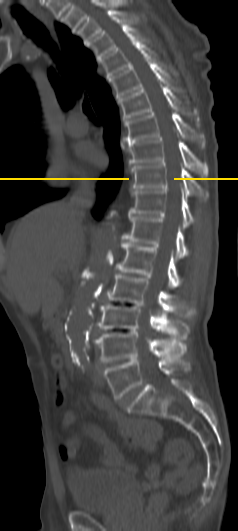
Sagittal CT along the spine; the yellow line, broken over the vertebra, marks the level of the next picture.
Level: T10.
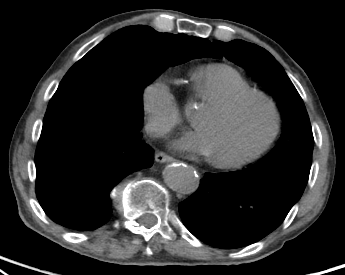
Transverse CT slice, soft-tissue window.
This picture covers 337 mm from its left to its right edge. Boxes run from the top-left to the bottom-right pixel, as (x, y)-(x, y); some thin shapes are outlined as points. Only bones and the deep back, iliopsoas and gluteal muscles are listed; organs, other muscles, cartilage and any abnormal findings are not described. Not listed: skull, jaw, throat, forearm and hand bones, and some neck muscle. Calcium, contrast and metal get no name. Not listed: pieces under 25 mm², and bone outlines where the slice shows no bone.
[{"structure": "T10", "location": "(122, 180)-(174, 239)"}, {"structure": "sternum", "location": "(176, 18)-(210, 36)"}, {"structure": "left paraspinal muscles", "location": "(153, 238)-(202, 256)"}, {"structure": "right paraspinal muscles", "location": "(92, 235)-(141, 254)"}, {"structure": "right ribs", "location": "(73, 38)-(99, 60) and (44, 82)-(56, 100) and (32, 121)-(41, 141) and (28, 162)-(35, 181) and (30, 200)-(47, 222) and (64, 234)-(86, 242)"}, {"structure": "left ribs", "location": "(289, 75)-(306, 100) and (312, 125)-(321, 147) and (308, 164)-(317, 187) and (283, 206)-(296, 228) and (175, 221)-(201, 246) and (230, 244)-(261, 257)"}]